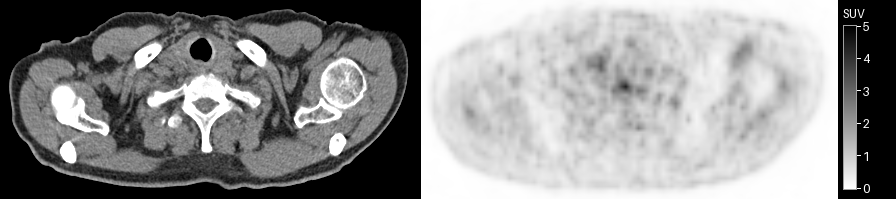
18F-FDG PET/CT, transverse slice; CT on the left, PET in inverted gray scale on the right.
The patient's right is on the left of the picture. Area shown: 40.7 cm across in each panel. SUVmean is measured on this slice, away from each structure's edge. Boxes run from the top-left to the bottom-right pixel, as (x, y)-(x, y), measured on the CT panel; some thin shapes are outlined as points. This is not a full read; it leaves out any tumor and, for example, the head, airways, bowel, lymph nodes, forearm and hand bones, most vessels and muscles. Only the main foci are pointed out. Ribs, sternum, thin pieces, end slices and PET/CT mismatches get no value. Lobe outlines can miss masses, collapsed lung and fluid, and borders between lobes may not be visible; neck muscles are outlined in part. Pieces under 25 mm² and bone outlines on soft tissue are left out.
Level of the thoracic inlet.
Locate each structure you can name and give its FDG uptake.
| Structure | Location | Uptake |
|---|---|---|
| left thyroid lobe | (214, 51)-(228, 71) | - |
| right thyroid lobe | (176, 48)-(185, 62) | - |
| left deep back muscles | (212, 119)-(237, 149) | SUVmean 1.1 |
| right deep back muscles | (170, 119)-(197, 147) | SUVmean 1.1 |
| left clavicle | (236, 40)-(266, 67) | SUVmean 0.8 |
| right clavicle | (134, 43)-(161, 68) | SUVmean 0.8 |
| left humerus | (320, 58)-(366, 110) | SUVmean 0.7 |
| right humerus | (50, 85)-(79, 112) | SUVmean 0.8 |
| left scapula | (295, 97)-(343, 127) and (329, 133)-(345, 154) | SUVmean 1.1 |
| right scapula | (56, 98)-(108, 134) and (60, 141)-(75, 162) | SUVmean 1.0 |
| vertebrae (parts of two levels) | outline (200, 79) (219, 82) (226, 100) (242, 108) (242, 112) (226, 110) (212, 121) (208, 131) (209, 151) (201, 149) (203, 133) (200, 125) (181, 107) (189, 85) and (169, 115)-(180, 126) | SUVmean 1.9 |
| right rib | (149, 88)-(181, 106) | - |
| left rib | (227, 87)-(259, 107) | - |